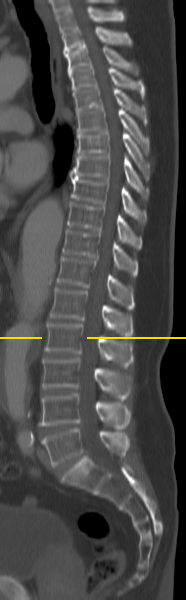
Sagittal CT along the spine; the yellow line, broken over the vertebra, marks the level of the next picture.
The line runs through the body of L2.
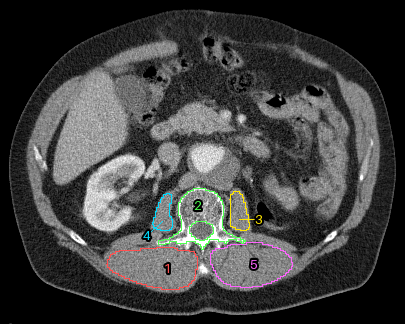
CT, axial slice, soft-tissue window.
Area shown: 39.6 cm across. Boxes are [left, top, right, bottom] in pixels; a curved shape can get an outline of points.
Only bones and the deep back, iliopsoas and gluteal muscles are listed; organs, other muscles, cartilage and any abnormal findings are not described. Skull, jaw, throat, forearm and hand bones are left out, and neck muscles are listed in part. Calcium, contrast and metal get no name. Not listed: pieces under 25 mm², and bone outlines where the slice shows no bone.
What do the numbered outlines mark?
1: right deep back muscles
2: L2 vertebra
3: left psoas
4: right psoas
5: left deep back muscles
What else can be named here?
Left 12th rib: [326, 231, 336, 241]
Right 12th rib: [69, 231, 83, 243]